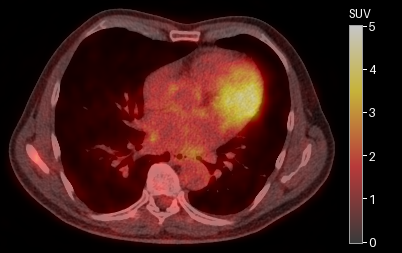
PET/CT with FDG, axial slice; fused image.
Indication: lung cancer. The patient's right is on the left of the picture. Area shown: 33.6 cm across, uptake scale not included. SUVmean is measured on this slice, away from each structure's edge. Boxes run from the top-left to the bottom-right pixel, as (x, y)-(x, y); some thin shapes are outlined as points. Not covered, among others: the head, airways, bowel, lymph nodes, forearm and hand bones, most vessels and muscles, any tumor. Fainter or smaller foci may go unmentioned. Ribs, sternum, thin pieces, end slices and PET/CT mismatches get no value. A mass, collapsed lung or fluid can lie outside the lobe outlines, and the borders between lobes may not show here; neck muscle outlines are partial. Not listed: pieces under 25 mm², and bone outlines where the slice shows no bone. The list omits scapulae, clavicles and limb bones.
The slice passes through the chest.
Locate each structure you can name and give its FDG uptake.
Anatomy and uptake:
Left lower lobe: (190, 154)-(267, 215) and (217, 147)-(230, 158); SUVmean 0.6
Right lower lobe: (57, 130)-(150, 212); SUVmean 0.7
Right middle lobe: (56, 34)-(161, 136) and (185, 43)-(195, 53); SUVmean 0.5
Left upper lobe: outline (240, 34) (255, 37) (267, 45) (286, 73) (289, 91) (286, 135) (269, 175) (249, 159) (237, 155) (235, 150) (222, 147) (231, 139) (241, 140) (256, 126) (268, 102) (268, 79) (253, 56) (244, 50) (217, 44) (219, 40); SUVmean 0.5
Right upper lobe: outline (111, 28) (135, 33) (153, 42) (189, 44) (181, 56) (160, 66) (162, 62) (150, 53) (113, 36) (96, 33)
Myocardium: (216, 65)-(262, 122); SUVmean 3.6
Left atrium: (154, 113)-(219, 149); SUVmean 1.7
Right atrium: (143, 65)-(170, 107); SUVmean 1.5
Right ventricle: (188, 48)-(238, 90); SUVmean 1.5
Aorta: (168, 79)-(199, 107) and (180, 160)-(209, 190); SUVmean 1.7
Left deep back muscles: (166, 216)-(201, 232); SUVmean 0.8
Right deep back muscles: (130, 214)-(156, 230); SUVmean 0.9
Sternum: (168, 30)-(201, 40)
Vertebrae (parts of two levels): (146, 164)-(179, 195) and (146, 199)-(157, 210) and (167, 201)-(179, 210) and (149, 210)-(176, 221)
Right ribs: (85, 20)-(104, 36) and (51, 83)-(59, 106) and (53, 134)-(59, 158) and (62, 174)-(73, 199) and outline (144, 190) (147, 193) (146, 202) (130, 216) (120, 219) (100, 219) (93, 216) (125, 210) (142, 197)
Left ribs: (260, 34)-(287, 70) and (287, 111)-(293, 130) and (276, 151)-(284, 169) and (250, 184)-(269, 210) and outline (181, 192) (185, 201) (193, 209) (207, 216) (225, 220) (227, 223) (203, 223) (194, 219) (179, 203) (178, 197)